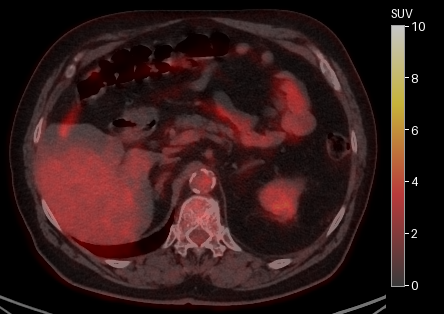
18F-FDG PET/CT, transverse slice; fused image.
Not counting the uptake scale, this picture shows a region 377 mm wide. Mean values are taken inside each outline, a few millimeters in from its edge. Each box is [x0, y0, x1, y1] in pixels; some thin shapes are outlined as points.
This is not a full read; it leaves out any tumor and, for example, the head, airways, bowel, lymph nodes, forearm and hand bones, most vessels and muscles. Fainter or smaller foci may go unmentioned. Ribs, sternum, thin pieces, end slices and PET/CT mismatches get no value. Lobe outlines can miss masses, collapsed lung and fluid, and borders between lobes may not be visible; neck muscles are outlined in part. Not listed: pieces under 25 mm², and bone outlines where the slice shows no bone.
Level of the lung bases and upper abdomen.
Structures:
Left adrenal: [236, 160, 259, 173]
Right adrenal: [154, 173, 167, 199]
Left kidney: [259, 179, 303, 218]; mean SUV 3.0
Liver: [39, 124, 161, 244]; mean SUV 2.3
Lower lobe of the right lung: outline 171,216 166,238 147,252 102,256 83,246 112,247 138,242 161,230
Pancreas: [176, 114, 235, 139]; mean SUV 0.6
Stomach with its contents: [133, 108, 155, 119]
Aorta: [190, 168, 215, 192]; mean SUV 2.5
IVC: [160, 156, 176, 164]
Portal or splenic vein: [171, 130, 199, 144] and [205, 134, 226, 146]
Left paraspinal muscles: [204, 254, 262, 285]; mean SUV 0.8
Right paraspinal muscles: [129, 253, 191, 284]; mean SUV 0.8
Vertebra: [175, 196, 224, 256]; mean SUV 2.0
Right ribs: [34, 119, 41, 142] and [42, 200, 60, 230] and [164, 228, 176, 246] and [106, 260, 128, 267]
Left ribs: [334, 81, 339, 89] and [351, 132, 356, 152] and [327, 208, 343, 234] and [221, 229, 240, 250] and [269, 259, 289, 268]